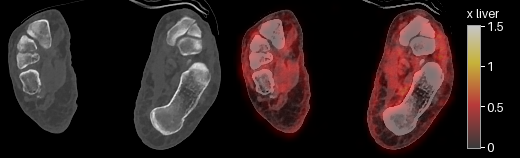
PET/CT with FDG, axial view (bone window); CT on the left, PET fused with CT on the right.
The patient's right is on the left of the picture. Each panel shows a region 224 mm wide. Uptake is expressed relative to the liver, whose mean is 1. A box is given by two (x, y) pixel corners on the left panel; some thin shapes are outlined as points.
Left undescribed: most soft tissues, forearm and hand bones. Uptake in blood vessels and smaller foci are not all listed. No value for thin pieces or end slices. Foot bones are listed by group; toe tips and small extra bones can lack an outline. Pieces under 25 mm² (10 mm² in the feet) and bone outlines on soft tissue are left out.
The slice passes through the ankles or feet.
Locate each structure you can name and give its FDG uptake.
[{"structure": "right tarsal and metatarsal bones", "location": "(17, 16)-(51, 94)", "uptake": "mean uptake 0.2 times the liver's"}, {"structure": "left tarsal bones", "location": "(151, 13)-(209, 134)", "uptake": "mean uptake 0.1 times the liver's"}]